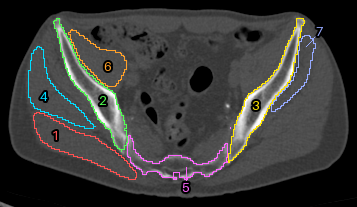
Transverse CT slice, bone window.
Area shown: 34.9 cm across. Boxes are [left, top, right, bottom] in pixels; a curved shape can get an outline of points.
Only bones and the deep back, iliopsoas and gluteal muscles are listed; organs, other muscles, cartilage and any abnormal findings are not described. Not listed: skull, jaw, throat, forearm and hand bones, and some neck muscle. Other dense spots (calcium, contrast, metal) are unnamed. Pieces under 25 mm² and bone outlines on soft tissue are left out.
Pelvic level.
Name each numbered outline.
1: right gluteus maximus
2: right ilium
3: left ilium
4: right gluteus medius
5: sacrum
6: right iliopsoas
7: left gluteus minimus
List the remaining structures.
Left gluteus maximus: outline 314,118 320,120 320,135 309,149 271,160 235,179 219,179 224,170 257,146 293,132
Left gluteus medius: outline 316,47 323,52 329,70 329,91 323,108 303,125 265,134 265,129 282,107 310,83
Right gluteus minimus: outline 51,35 59,62 73,85 86,98 89,111 71,99 51,74 45,55 45,43
Left iliopsoas: [234, 27, 292, 89]